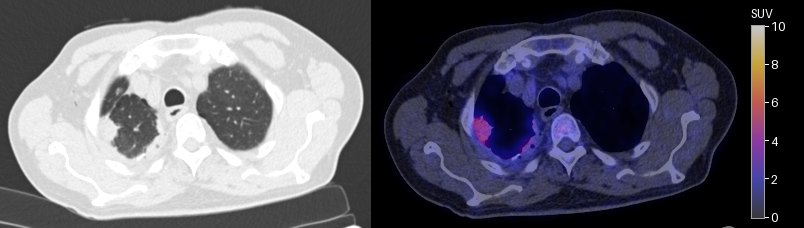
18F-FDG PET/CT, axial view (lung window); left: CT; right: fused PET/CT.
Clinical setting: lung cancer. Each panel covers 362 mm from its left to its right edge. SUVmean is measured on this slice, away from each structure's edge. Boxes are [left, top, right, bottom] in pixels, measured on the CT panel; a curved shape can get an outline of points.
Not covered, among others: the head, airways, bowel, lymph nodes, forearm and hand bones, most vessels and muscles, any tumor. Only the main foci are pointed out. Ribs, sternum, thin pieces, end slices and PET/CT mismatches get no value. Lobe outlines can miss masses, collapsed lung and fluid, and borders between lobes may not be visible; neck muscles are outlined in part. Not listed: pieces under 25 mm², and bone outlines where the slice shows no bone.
The slice passes through the thoracic inlet.
Outlined structures:
- Left upper lobe: [197, 64, 273, 151]; SUVmean 0.4
- Right upper lobe: [101, 76, 154, 149]; SUVmean 0.6
- Left deep back muscles: [200, 158, 228, 182]; SUVmean 0.7
- Right deep back muscles: [160, 161, 189, 185]; SUVmean 0.8
- Left clavicle: [199, 53, 209, 62]
- Right clavicle: [145, 57, 155, 66]
- Left scapula: outline 315,111 323,118 312,124 310,140 297,156 298,167 308,175 306,180 297,181 292,171 276,176 251,173 244,178 249,168 261,174 283,170 304,144 308,134 306,117
- Right scapula: outline 53,142 65,148 69,166 78,174 93,180 102,191 118,195 136,184 145,189 135,189 130,195 93,204 98,196 97,189 89,181 74,175 66,167 65,157 61,153 49,151
- Sternum: [146, 34, 206, 56]
- Vertebra: [174, 113, 209, 172]; SUVmean 2.1
- Right ribs: [120, 52, 136, 74] and [87, 98, 99, 135] and [148, 158, 163, 171] and [107, 161, 131, 174]
- Left ribs: [218, 44, 237, 65] and [266, 82, 282, 111] and [258, 142, 273, 157] and [218, 149, 240, 164]
Focal uptake in the chest, right of the midline, next to the right upper lobe and a right rib, at [97, 115, 115, 145]: peak SUV 4.8 in this picture. Focal uptake in the chest, right of the midline, next to the right upper lobe, at [144, 138, 156, 152]: peak SUV 3.2 in this picture.